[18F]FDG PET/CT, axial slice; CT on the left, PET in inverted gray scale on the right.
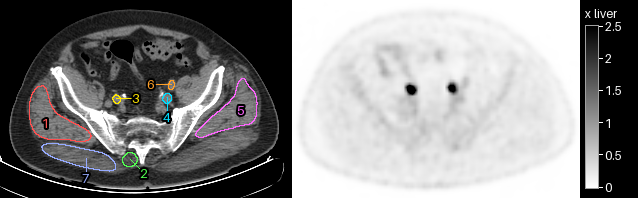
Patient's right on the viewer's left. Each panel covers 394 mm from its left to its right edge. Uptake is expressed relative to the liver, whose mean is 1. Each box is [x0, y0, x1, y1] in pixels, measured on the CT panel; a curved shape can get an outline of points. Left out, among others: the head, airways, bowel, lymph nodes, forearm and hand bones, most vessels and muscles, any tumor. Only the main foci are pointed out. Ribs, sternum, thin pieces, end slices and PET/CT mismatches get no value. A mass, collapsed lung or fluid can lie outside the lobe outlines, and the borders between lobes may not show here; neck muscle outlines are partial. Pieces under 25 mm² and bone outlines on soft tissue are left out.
Pelvic level.
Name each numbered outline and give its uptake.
1: right gluteus medius, mean uptake 0.3 times the liver's
2: right deep back muscles, mean uptake 0.3 times the liver's
3: right iliac vein
4: left iliac vein
5: left gluteus medius, mean uptake 0.3 times the liver's
6: left iliac artery
7: right gluteus maximus, mean uptake 0.2 times the liver's
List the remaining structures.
Right iliac artery: [105, 100, 110, 106]
Left deep back muscles: [148, 152, 162, 167]; mean uptake 0.2 times the liver's
Left gluteus maximus: [169, 130, 255, 170]; mean uptake 0.2 times the liver's
Left gluteus minimus: outline 229,70 237,76 230,95 217,109 204,116 203,113 218,99 223,88 223,76; mean uptake 0.2 times the liver's
Right gluteus minimus: outline 50,77 54,80 64,103 79,120 57,108 46,87 46,81; mean uptake 0.3 times the liver's
Left iliopsoas: [174, 60, 217, 104]; mean uptake 0.2 times the liver's
Right iliopsoas: [65, 68, 103, 108]; mean uptake 0.2 times the liver's
Left ilium: outline 219,67 222,67 223,71 217,99 198,117 180,145 172,150 170,148 171,137 177,125 178,110 193,103 203,93 212,74; mean uptake 0.4 times the liver's
Right ilium: outline 56,67 60,67 80,102 93,110 101,111 107,131 113,139 115,151 110,151 96,137 86,122 66,106 58,81 51,70; mean uptake 0.5 times the liver's
Sacrum: [104, 111, 178, 162]; mean uptake 0.4 times the liver's
Further areas of uptake in the abdomen or pelvis: [114, 85, 123, 94] and [156, 84, 163, 92]; brightest of these: peak above 2.5 times the liver's mean, the top of the scale.